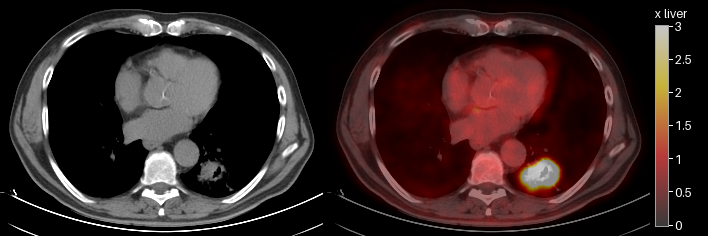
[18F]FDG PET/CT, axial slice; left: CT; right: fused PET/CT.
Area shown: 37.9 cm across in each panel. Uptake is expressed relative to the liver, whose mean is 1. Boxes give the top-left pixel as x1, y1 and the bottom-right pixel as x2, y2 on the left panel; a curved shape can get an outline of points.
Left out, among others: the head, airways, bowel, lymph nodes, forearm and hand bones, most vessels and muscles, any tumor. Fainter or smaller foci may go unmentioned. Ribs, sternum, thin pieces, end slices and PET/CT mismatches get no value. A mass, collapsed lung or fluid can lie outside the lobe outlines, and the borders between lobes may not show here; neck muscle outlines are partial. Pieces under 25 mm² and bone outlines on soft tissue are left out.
Chest.
Lower lobe of the left lung x1=182 y1=122 x2=274 y2=197: about 0.4 x liver. Lower lobe of the right lung, x1=53 y1=125 x2=147 y2=195, about 0.4 x liver. Middle lobe of the right lung x1=48 y1=31 x2=159 y2=154: about 0.3 x liver. The upper lobe of the left lung is at x1=164 y1=35 x2=278 y2=128, about 0.3 x liver. The heart muscle is at outline 204,56 217,63 220,84 209,110 201,117 194,118 192,113 202,104 209,90 209,71 204,66 196,67 179,88 169,86 169,82 193,58, about 0.8 x liver. Left atrium, x1=131 y1=104 x2=189 y2=142, about 0.8 x liver. Right atrium x1=113 y1=67 x2=141 y2=112: about 0.8 x liver. Left ventricle, x1=166 y1=67 x2=209 y2=114, about 0.8 x liver. Right ventricle x1=143 y1=48 x2=191 y2=81: about 0.7 x liver. Aorta x1=174 y1=140 x2=198 y2=167 and x1=143 y1=82 x2=161 y2=106: about 0.8 x liver. Left paraspinal muscles x1=166 y1=200 x2=207 y2=215: about 0.5 x liver. The right paraspinal muscles are at x1=114 y1=199 x2=156 y2=215, about 0.4 x liver. The left scapula is at x1=283 y1=144 x2=296 y2=156. The sternum is at x1=147 y1=21 x2=179 y2=34. Vertebrae (parts of two levels) at x1=145 y1=154 x2=174 y2=184 and x1=142 y1=190 x2=178 y2=203 and x1=159 y1=209 x2=163 y2=214. Right ribs at x1=63 y1=32 x2=83 y2=47 and x1=43 y1=68 x2=52 y2=89 and x1=43 y1=108 x2=47 y2=135 and outline 52,163 75,190 93,202 85,202 75,196 61,181 and x1=122 y1=178 x2=145 y2=197. Left ribs at x1=263 y1=55 x2=275 y2=70 and x1=278 y1=87 x2=285 y2=104 and x1=277 y1=117 x2=284 y2=139 and outline 264,169 259,180 244,195 233,202 222,202 242,190.
There is a focus of increased uptake in the chest, left of the midline, next to the lower lobe of the left lung (peak above the display maximum of 3 x liver), at x1=191 y1=157 x2=233 y2=191.